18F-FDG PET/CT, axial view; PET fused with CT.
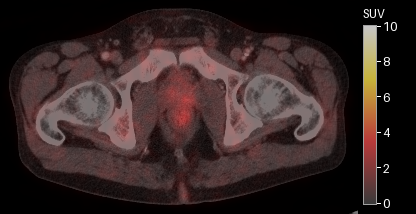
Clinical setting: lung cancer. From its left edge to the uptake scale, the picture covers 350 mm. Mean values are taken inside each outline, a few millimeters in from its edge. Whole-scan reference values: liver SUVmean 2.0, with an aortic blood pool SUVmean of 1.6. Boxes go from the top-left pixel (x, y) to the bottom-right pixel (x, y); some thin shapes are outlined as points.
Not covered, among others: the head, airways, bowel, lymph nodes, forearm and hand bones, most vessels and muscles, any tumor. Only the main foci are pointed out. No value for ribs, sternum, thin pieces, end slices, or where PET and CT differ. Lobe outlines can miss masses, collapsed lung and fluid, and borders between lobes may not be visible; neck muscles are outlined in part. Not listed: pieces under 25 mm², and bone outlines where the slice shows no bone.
The slice passes through the pelvis.
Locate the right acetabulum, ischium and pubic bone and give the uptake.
Outline (153, 49) (173, 53) (175, 61) (156, 77) (147, 81) (136, 80) (130, 85) (135, 143) (132, 148) (120, 148) (99, 129) (100, 122) (110, 118) (122, 106) (120, 93) (111, 81) (135, 69); SUVmean 1.1.
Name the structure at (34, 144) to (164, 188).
Right gluteus maximus, SUVmean 0.6.
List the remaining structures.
Right iliopsoas: (74, 56) to (101, 75); SUVmean 0.7
Right femoral artery: (102, 52) to (109, 60)
Left femoral artery: (245, 49) to (250, 55)
Right gluteus medius: (23, 93) to (33, 114)
Left iliopsoas: (254, 50) to (292, 77); SUVmean 0.7
Urinary bladder: (179, 72) to (188, 76)
Left acetabulum, ischium and pubic bone: outline (193, 47) (201, 47) (213, 61) (243, 73) (246, 78) (236, 89) (235, 98) (244, 109) (247, 107) (260, 116) (261, 126) (238, 143) (224, 143) (227, 126) (225, 85) (218, 78) (205, 77) (192, 66) (180, 64) (180, 53); SUVmean 1.0
Right femoral vein: (110, 52) to (121, 63)
Left femoral vein: (231, 47) to (243, 60)
Right femur: (36, 81) to (113, 144); SUVmean 0.3
Left gluteus maximus: (197, 135) to (332, 186); SUVmean 0.6
Left femur: (244, 74) to (323, 139); SUVmean 0.3